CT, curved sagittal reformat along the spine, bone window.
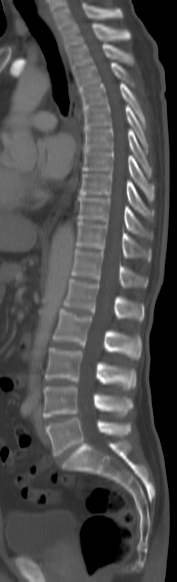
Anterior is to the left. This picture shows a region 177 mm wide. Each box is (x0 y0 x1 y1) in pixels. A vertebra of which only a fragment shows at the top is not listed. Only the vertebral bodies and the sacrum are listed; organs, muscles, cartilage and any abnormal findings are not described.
Vertebral levels from the top down:
T1: (56 10 71 26)
T2: (64 27 82 44)
T3: (68 48 89 65)
T4: (74 67 99 86)
T5: (81 87 106 104)
T6: (84 108 110 125)
T7: (84 129 111 146)
T8: (84 153 111 170)
T9: (81 174 110 194)
T10: (80 198 109 220)
T11: (77 225 106 248)
T12: (73 252 102 278)
L1: (66 282 97 308)
L2: (56 312 89 341)
L3: (47 348 80 379)
L4: (44 387 77 416)
L5: (48 419 82 452)
Sacrum and coccyx: (62 441 154 569)